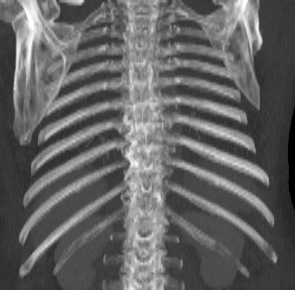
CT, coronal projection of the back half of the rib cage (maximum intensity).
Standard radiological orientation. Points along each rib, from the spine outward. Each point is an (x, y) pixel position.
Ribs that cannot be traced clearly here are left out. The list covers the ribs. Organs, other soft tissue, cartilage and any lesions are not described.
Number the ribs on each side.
Right 1st rib: (112, 9) (92, 14)
Right 2nd rib: (113, 19) (93, 24)
Right 3rd rib: (113, 33) (92, 34)
Right 4th rib: (112, 50) (91, 52)
Right 5th rib: (111, 66) (91, 70) (70, 78)
Right 6th rib: (111, 83) (91, 88) (70, 98)
Right 7th rib: (112, 104) (92, 110) (72, 119)
Right 8th rib: (114, 123) (94, 130) (74, 140)
Right 9th rib: (116, 143) (95, 153) (74, 163)
Right 10th rib: (116, 165) (95, 175) (74, 186)
Right 11th rib: (116, 190) (95, 205) (74, 218)
Right 12th rib: (116, 215) (95, 230) (73, 246)
Left 1st rib: (171, 7) (190, 10)
Left 2nd rib: (171, 18)
Left 3rd rib: (171, 32) (192, 32)
Left 4th rib: (170, 50) (191, 47) (212, 51)
Left 5th rib: (170, 64) (191, 64) (211, 69)
Left 6th rib: (170, 80) (191, 82) (212, 88)
Left 7th rib: (170, 98) (191, 101) (212, 108)
Left 8th rib: (172, 118) (193, 123) (215, 130)
Left 9th rib: (174, 138) (195, 146) (216, 156)
Left 10th rib: (174, 161) (195, 170) (216, 180)
Left 11th rib: (174, 186) (195, 198) (216, 208)
Left 12th rib: (174, 217) (195, 232) (215, 244)